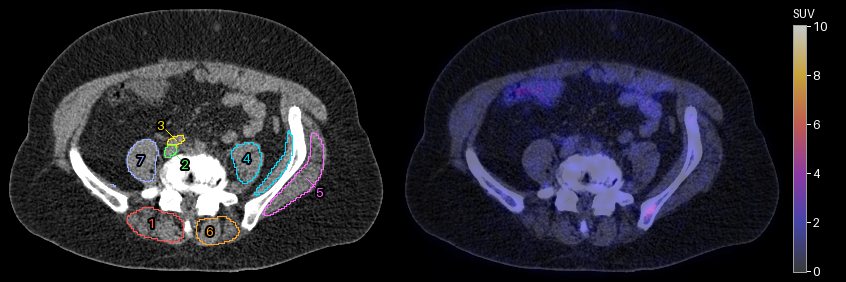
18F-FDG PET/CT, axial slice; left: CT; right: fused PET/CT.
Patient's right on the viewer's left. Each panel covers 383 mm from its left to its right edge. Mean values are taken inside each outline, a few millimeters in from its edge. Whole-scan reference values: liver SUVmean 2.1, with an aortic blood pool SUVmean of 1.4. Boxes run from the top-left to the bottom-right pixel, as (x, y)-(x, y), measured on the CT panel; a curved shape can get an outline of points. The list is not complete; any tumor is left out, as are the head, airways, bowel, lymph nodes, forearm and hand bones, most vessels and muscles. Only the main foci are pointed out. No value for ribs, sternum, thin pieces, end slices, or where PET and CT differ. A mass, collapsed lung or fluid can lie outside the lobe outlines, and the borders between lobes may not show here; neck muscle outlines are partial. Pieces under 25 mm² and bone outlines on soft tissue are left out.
Pelvis.
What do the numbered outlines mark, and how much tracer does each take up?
1: right deep back muscles, SUVmean about 0.6
2: right common iliac vein
3: right iliac artery
4: left psoas and iliacus, SUVmean about 0.8
5: left gluteus medius, SUVmean about 0.7
6: left deep back muscles, SUVmean about 0.7
7: right psoas, SUVmean about 0.8
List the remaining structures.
Left common iliac artery: (196, 142)-(206, 151)
Left common iliac vein: (185, 147)-(198, 154)
Left ilium: outline (293, 105) (300, 110) (306, 154) (300, 166) (264, 205) (252, 228) (244, 228) (245, 204) (267, 192) (290, 163) (293, 135) (288, 110); SUVmean about 2.2
Right ilium: outline (71, 144) (75, 144) (87, 169) (100, 182) (126, 196) (126, 211) (114, 211) (83, 183) (71, 164); SUVmean about 1.6
Sacrum: (145, 179)-(236, 206); SUVmean about 1.5
Vertebra: (167, 155)-(224, 180) and (164, 201)-(178, 211) and (199, 205)-(213, 214) and (185, 221)-(189, 231)